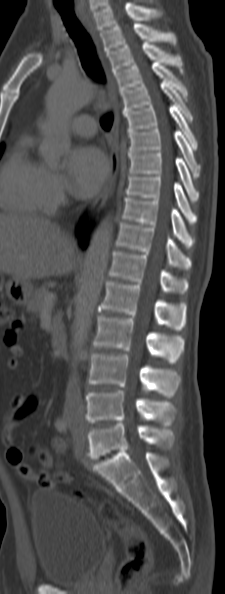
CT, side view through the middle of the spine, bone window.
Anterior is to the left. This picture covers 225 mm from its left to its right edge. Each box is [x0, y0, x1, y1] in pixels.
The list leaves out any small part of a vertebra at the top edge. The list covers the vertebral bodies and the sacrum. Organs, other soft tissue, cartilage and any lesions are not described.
T1: [95, 9, 113, 26]. T2: [102, 29, 122, 47]. T3 at [109, 48, 131, 68]. T4 at [115, 69, 140, 88]. The T5 vertebra is at [122, 87, 148, 108]. T6 at [127, 109, 156, 128]. T7 at [131, 132, 160, 152]. T8 at [131, 156, 160, 173]. T9: [128, 177, 159, 197]. T10 at [125, 201, 156, 221]. T11: [117, 225, 153, 249]. T12 at [110, 252, 145, 279]. The L1 vertebra is at [102, 282, 139, 312]. L2 at [96, 318, 132, 348]. The L3 vertebra is at [90, 354, 127, 383]. L4: [87, 393, 122, 420]. The L5 vertebra is at [89, 424, 125, 457]. Sacrum and coccyx at [93, 447, 190, 584].